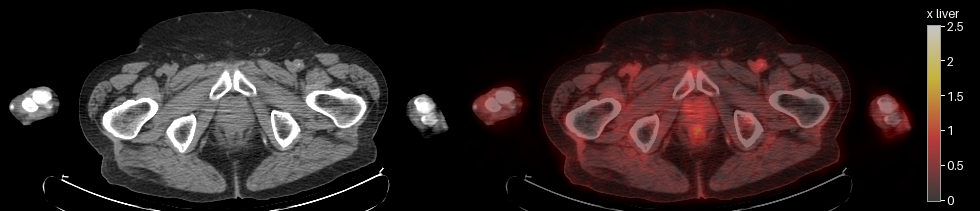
18F-FDG PET/CT, transverse slice; left: CT; right: fused PET/CT.
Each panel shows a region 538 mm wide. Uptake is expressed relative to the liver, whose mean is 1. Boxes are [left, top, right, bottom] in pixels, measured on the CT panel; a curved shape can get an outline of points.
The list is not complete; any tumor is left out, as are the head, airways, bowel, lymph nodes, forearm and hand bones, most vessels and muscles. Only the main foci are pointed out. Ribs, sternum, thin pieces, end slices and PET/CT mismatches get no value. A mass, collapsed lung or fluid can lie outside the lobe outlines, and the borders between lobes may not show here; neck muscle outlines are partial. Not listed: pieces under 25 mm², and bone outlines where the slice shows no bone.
The slice passes through the pelvis.
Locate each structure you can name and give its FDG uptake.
Left femoral artery at [296, 61, 301, 65]. Left gluteus maximus, [249, 134, 354, 190], mean uptake 0.3 times the liver's. Right gluteus maximus, [115, 145, 222, 191], mean uptake 0.3 times the liver's. Left iliopsoas [308, 68, 329, 85]: mean uptake 0.3 times the liver's. The right iliopsoas is at [135, 77, 156, 95], mean uptake 0.4 times the liver's. The left ischium is at [271, 110, 299, 147], mean uptake 0.4 times the liver's. Left pubic bone, [234, 70, 255, 96], mean uptake 0.4 times the liver's. Right ischium, [167, 115, 195, 151], mean uptake 0.3 times the liver's. Right pubic bone [210, 71, 231, 99]: mean uptake 0.5 times the liver's. Left femur, [306, 89, 365, 127], mean uptake 0.1 times the liver's. Right femur, [103, 98, 158, 138], mean uptake 0.2 times the liver's.